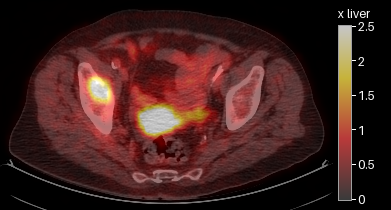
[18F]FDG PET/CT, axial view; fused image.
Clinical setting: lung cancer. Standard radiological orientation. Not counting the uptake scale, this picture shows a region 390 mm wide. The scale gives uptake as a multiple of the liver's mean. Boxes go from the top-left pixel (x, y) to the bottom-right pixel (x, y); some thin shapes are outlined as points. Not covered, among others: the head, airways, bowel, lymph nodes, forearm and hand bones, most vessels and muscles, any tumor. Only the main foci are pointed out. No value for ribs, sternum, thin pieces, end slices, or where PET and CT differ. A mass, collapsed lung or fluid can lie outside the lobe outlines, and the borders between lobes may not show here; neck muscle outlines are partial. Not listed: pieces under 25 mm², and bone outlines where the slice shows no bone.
The slice passes through the pelvis.
The left external iliac artery is at (212, 63) to (228, 82). Right external iliac artery at (112, 60) to (119, 68). Left external iliac vein at (211, 77) to (218, 90). Right iliac vein: (119, 69) to (127, 82). Left gluteus maximus, (207, 138) to (282, 179), about 0.3 x liver. The right gluteus maximus is at outline (48, 130) (59, 133) (113, 162) (130, 176) (132, 183) (124, 185) (67, 158) (52, 146) (47, 135), about 0.3 x liver. Left gluteus medius (240, 68) to (300, 141): about 0.3 x liver. Right gluteus medius outline (49, 64) (56, 66) (55, 90) (58, 99) (71, 117) (94, 138) (95, 144) (70, 134) (49, 130) (41, 123) (36, 87) (40, 73): about 0.4 x liver. The left gluteus minimus is at outline (270, 66) (276, 68) (276, 99) (266, 113) (250, 125) (249, 121) (264, 98) (266, 71), about 0.3 x liver. Right gluteus minimus outline (64, 61) (71, 66) (72, 89) (89, 119) (90, 126) (75, 117) (61, 95) (59, 73): about 0.4 x liver. Left iliopsoas muscle, outline (251, 55) (258, 55) (262, 59) (238, 82) (225, 91) (221, 90) (221, 77), about 0.3 x liver. The right iliopsoas muscle is at outline (79, 51) (93, 54) (115, 72) (118, 82) (115, 92) (108, 89) (93, 68) (77, 56), about 0.6 x liver. The left iliac bone is at (226, 66) to (263, 130), about 0.6 x liver. Right iliac bone, (78, 63) to (113, 134), about 0.7 x liver outside the focus. Sacrum: (132, 169) to (201, 182).
There is a focus of increased uptake in the right iliac bone (peak above the display maximum of 2.5 x liver), at (90, 79) to (108, 99).
There is also increased uptake at (139, 107) to (179, 133) (peak above the display maximum of 2.5 x liver).